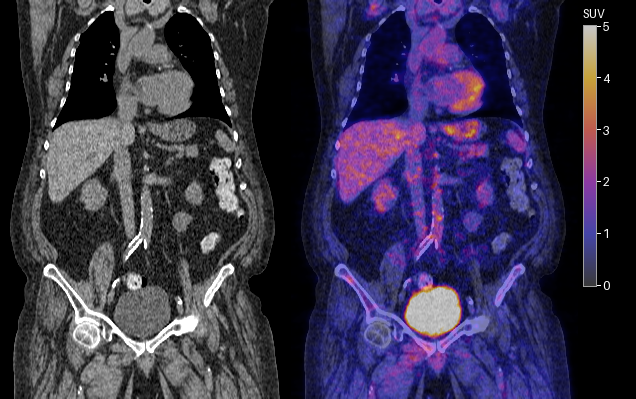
PET/CT with FDG, coronal view; left: CT; right: fused PET/CT.
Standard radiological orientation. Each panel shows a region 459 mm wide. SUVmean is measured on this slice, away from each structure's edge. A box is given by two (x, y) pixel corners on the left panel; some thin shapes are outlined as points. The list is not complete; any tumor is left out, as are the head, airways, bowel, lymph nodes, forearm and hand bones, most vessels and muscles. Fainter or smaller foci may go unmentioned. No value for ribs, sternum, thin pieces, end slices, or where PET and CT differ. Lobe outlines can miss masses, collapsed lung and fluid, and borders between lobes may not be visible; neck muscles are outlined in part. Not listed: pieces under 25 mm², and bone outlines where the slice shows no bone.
The plane lies in the middle of the trunk.
| Structure | Location | Uptake |
|---|---|---|
| left adrenal gland | (165, 157)-(171, 166) | - |
| urinary bladder | (115, 290)-(168, 336) | peak over SUV 5, where the scale ends |
| left kidney | (185, 182)-(203, 203) | SUVmean about 1.7, below the liver |
| right kidney | (80, 178)-(107, 209) | SUVmean about 2.1, similar to the liver |
| liver | (47, 118)-(116, 201) and (126, 126)-(134, 145) | SUVmean about 2.2 |
| left lower lobe | (177, 109)-(229, 125) | - |
| right lower lobe | (53, 92)-(115, 128) | SUVmean about 0.3, well below the liver |
| right middle lobe | (69, 66)-(114, 98) | SUVmean about 0.5, well below the liver |
| left upper lobe | (165, 13)-(223, 110) | SUVmean about 0.4, well below the liver |
| right upper lobe | (74, 11)-(118, 68) | SUVmean about 0.4, well below the liver |
| pancreas | (169, 144)-(198, 156) | SUVmean about 1.9, similar to the liver |
| spleen | (216, 129)-(233, 151) | SUVmean about 1.8, below the liver |
| stomach | (150, 120)-(195, 141) | SUVmean about 2.5, similar to the liver |
| left thyroid lobe | (147, 0)-(164, 16) | SUVmean about 1.7, below the liver |
| right thyroid lobe | (127, 0)-(146, 12) | SUVmean about 1.2, below the liver |
| myocardium | outline (167, 69) (182, 69) (190, 75) (194, 84) (187, 110) (177, 115) (164, 115) (157, 111) (157, 107) (171, 109) (178, 105) (185, 89) (185, 82) (180, 76) (163, 76) (164, 71) | SUVmean about 2.2, similar to the liver |
| left atrium | (138, 75)-(162, 104) | SUVmean about 1.7, below the liver |
| right atrium | (118, 77)-(135, 106) | SUVmean about 1.3, below the liver |
| left ventricle | (158, 77)-(184, 108) | SUVmean about 2.4, similar to the liver |
| aorta | (140, 184)-(151, 235) and (128, 28)-(154, 55) | SUVmean about 1.8, below the liver |
| left common iliac artery | (143, 234)-(150, 248) | - |
| left iliac artery | (175, 296)-(181, 302) | - |
| right common iliac artery | outline (138, 234) (142, 234) (142, 241) (137, 244) (127, 258) (122, 259) (122, 255) (124, 254) (127, 245) | SUVmean about 1.7, below the liver |
| right iliac artery | (112, 279)-(119, 286) | - |
| left external iliac or femoral vein | (176, 303)-(182, 314) | - |
| right iliac vein | (107, 288)-(113, 304) | - |
| inferior vena cava | (113, 99)-(135, 235) | SUVmean about 1.4, below the liver |
| portal and splenic vein | (175, 152)-(182, 156) | - |
| pulmonary artery | (143, 45)-(167, 63) | SUVmean about 1.7, below the liver |
| right gluteus medius | (37, 290)-(52, 316) | SUVmean about 0.7 |
| left gluteus minimus | (220, 279)-(229, 287) | - |
| right gluteus minimus | (49, 281)-(66, 317) | SUVmean about 0.7 |
| left iliopsoas | (181, 266)-(218, 349) | SUVmean about 0.6 |
| right iliopsoas | (63, 245)-(111, 312) and (68, 345)-(82, 366) | SUVmean about 0.7 |
| left acetabulum and pubic bone | outline (188, 315) (196, 317) (196, 323) (191, 331) (169, 334) (151, 353) (148, 353) (146, 341) (154, 337) (175, 318) (187, 317) | SUVmean about 1.2 |
| left ilium | outline (225, 264) (231, 264) (233, 269) (224, 277) (205, 306) (204, 296) (208, 288) (212, 287) (216, 282) (218, 273) | SUVmean about 1.4 |
| right hip bone | outline (47, 264) (55, 266) (61, 273) (62, 278) (75, 290) (78, 297) (91, 311) (102, 313) (126, 337) (142, 343) (142, 353) (136, 357) (136, 352) (124, 342) (124, 339) (119, 334) (112, 336) (111, 340) (105, 340) (103, 335) (90, 325) (76, 323) (75, 309) (69, 301) (65, 290) (43, 272) (44, 266) | SUVmean about 1.2 |
| right femur | (73, 320)-(99, 347) | SUVmean about 0.5 |
| right ribs | (101, 6)-(112, 12) and (88, 19)-(93, 25) and (75, 34)-(78, 40) and (71, 49)-(75, 55) and (68, 66)-(72, 74) and (65, 82)-(69, 91) and (60, 97)-(64, 106) and (51, 118)-(55, 126) and (44, 140)-(48, 149) and (40, 169)-(43, 177) | - |
| left ribs | (177, 7)-(188, 12) and (197, 19)-(201, 23) and (208, 34)-(213, 40) and (214, 52)-(217, 59) and (216, 69)-(219, 78) and (219, 88)-(223, 96) and (225, 107)-(229, 115) and (233, 131)-(236, 139) and (236, 157)-(240, 168) and (240, 184)-(245, 188) | - |